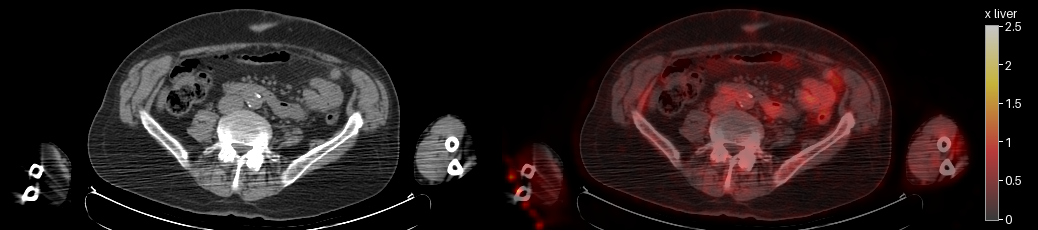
18F-FDG PET/CT, axial view; left: CT; right: fused PET/CT.
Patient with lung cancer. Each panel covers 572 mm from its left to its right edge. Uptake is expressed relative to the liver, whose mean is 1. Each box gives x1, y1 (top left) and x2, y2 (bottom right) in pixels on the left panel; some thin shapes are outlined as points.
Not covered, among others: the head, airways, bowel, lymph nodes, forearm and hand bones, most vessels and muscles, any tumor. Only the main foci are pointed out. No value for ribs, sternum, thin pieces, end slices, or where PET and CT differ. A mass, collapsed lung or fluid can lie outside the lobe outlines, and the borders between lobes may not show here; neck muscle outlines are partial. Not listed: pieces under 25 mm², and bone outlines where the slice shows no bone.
Lower abdomen, at the iliac crests.
On this slice:
- Liver: x1=157 y1=92 x2=164 y2=108
- Aorta: x1=247 y1=95 x2=261 y2=106
- Left common iliac artery: x1=252 y1=102 x2=258 y2=107
- Right common iliac artery: x1=242 y1=92 x2=249 y2=100
- Right common iliac vein: x1=220 y1=103 x2=229 y2=110
- Inferior vena cava: x1=223 y1=97 x2=242 y2=107
- Left deep back muscles: x1=243 y1=170 x2=277 y2=199; mean uptake 0.3 times the liver's
- Right deep back muscles: x1=191 y1=159 x2=232 y2=194; mean uptake 0.3 times the liver's
- Left gluteus medius: outline 350,139 354,139 355,144 346,156 330,165 309,171 318,161
- Left psoas: x1=279 y1=126 x2=300 y2=145; mean uptake 0.2 times the liver's
- Right psoas: x1=188 y1=110 x2=215 y2=140; mean uptake 0.2 times the liver's
- Left ilium: outline 356,112 362,120 356,133 314,161 292,182 284,185 282,175 289,165 339,135; mean uptake 0.5 times the liver's
- Right ilium: outline 140,111 144,111 177,141 186,153 185,165 147,130 141,120; mean uptake 0.4 times the liver's
- Vertebrae (parts of two levels): outline 219,126 252,135 266,134 267,147 278,159 272,160 264,156 258,166 252,158 245,157 238,171 236,186 233,187 238,157 244,156 253,146 232,142 230,146 234,154 230,152 219,158 220,149 216,148 209,155 204,155 203,151 219,141 and x1=225 y1=154 x2=233 y2=160 and x1=247 y1=158 x2=257 y2=169